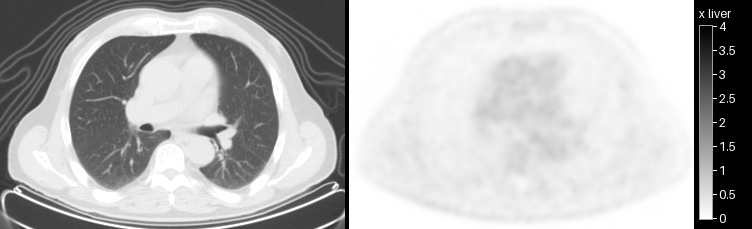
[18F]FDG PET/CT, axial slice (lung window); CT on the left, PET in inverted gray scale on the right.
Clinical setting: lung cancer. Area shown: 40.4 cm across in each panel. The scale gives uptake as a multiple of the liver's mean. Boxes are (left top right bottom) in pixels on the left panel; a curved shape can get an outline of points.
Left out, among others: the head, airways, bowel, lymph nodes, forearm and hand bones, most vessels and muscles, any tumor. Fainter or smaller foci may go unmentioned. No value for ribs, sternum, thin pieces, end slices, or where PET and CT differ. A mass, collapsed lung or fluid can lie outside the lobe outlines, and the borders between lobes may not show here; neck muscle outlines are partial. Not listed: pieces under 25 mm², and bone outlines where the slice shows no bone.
Thoracic level.
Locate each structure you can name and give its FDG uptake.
The left lower lobe is at (199 142 268 189), mean uptake 0.3 times the liver's. Right lower lobe, (74 126 170 189), mean uptake 0.3 times the liver's. Left upper lobe (191 33 278 160): mean uptake 0.2 times the liver's. Right upper lobe (69 34 174 146): mean uptake 0.2 times the liver's. Aorta, (142 58 179 97) and (187 138 214 164), mean uptake 0.7 times the liver's. The pulmonary artery is at (182 58 210 98) and (130 103 178 123) and (223 133 230 146), mean uptake 0.7 times the liver's. Left deep back muscles, (176 189 207 208), mean uptake 0.3 times the liver's. The right deep back muscles are at (134 188 167 208), mean uptake 0.3 times the liver's. Left scapula: outline 308,148 310,148 311,151 300,165 290,169 274,183 267,184 269,181 282,176. Right scapula at outline 35,151 44,153 51,166 76,185 69,183 55,171 43,166 34,155. The sternum is at (159 18 198 33). Vertebrae (parts of two levels), (155 144 183 171) and (151 176 197 191) and (169 194 173 203), mean uptake 0.6 times the liver's. Right ribs at outline 93,46 95,46 95,48 83,64 71,87 70,82 79,61 and (61 119 70 146) and (72 163 87 184) and (144 169 154 182) and (96 191 119 201). The left ribs are at (271 71 282 106) and (273 135 284 161) and (250 176 266 194) and (212 188 236 202).